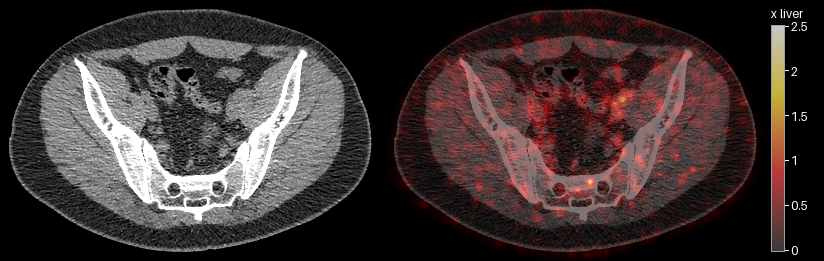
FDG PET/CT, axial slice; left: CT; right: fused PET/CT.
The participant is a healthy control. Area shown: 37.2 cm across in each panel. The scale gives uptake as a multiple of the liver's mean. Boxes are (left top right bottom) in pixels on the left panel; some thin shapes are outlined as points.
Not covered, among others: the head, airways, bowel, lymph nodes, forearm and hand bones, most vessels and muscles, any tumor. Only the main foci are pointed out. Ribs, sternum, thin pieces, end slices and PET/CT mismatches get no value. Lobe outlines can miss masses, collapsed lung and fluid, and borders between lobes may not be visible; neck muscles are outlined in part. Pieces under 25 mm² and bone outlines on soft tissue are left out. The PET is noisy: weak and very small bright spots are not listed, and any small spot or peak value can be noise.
The slice passes through the pelvis.
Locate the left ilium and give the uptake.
Outline 301,50 306,55 300,67 297,106 275,138 260,183 249,197 242,198 245,165 250,153 248,138 278,103 285,78; mean uptake 0.3 times the liver's.
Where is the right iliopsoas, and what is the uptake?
At (88 62 147 127); mean uptake 0.3 times the liver's.
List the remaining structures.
Left iliopsoas: (233 56 294 126); mean uptake 0.3 times the liver's
Right iliac artery: (141 90 150 100)
Left gluteus maximus: outline 333,145 331,158 314,180 263,214 255,217 242,215 253,199 281,174 306,164; mean uptake 0.2 times the liver's
Left gluteus medius: (276 70 341 166); mean uptake 0.2 times the liver's
Right gluteus medius: (42 78 120 175); mean uptake 0.2 times the liver's
Right iliac vein: (147 104 157 120)
Left iliac vein: (227 96 237 118)
Sacrum: (144 142 247 220); mean uptake 0.3 times the liver's
Right ilium: outline 74,59 81,62 95,79 115,117 140,138 147,171 146,201 128,184 115,148 88,112 81,70; mean uptake 0.3 times the liver's
Right gluteus minimus: outline 70,70 77,74 87,112 109,142 107,149 91,137 71,112 65,92 65,73; mean uptake 0.3 times the liver's
Right deep back muscles: (164 210 192 223); mean uptake 0.2 times the liver's
Right gluteus maximus: outline 70,162 84,165 137,196 154,213 155,224 131,220 91,197 62,173 61,164; mean uptake 0.2 times the liver's
Left deep back muscles: (208 208 227 221)
Left gluteus minimus: outline 308,62 321,70 314,103 304,120 284,135 282,130 298,106 301,68; mean uptake 0.3 times the liver's